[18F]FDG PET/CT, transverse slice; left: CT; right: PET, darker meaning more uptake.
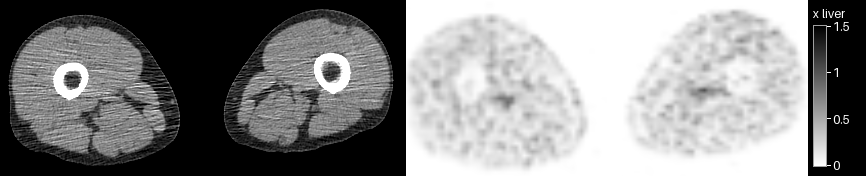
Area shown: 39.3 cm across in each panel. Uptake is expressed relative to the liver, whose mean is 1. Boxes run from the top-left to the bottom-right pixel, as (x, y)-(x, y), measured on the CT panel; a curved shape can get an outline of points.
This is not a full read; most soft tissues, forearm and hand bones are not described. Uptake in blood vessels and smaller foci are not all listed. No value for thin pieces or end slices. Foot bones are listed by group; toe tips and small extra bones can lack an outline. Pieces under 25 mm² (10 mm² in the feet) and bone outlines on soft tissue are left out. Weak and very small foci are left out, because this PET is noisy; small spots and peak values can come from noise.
Thigh level.
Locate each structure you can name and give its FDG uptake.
The left femur is at (314, 53)-(350, 93), mean uptake 0.1 times the liver's. Right femur (53, 62)-(88, 99): mean uptake 0.1 times the liver's.